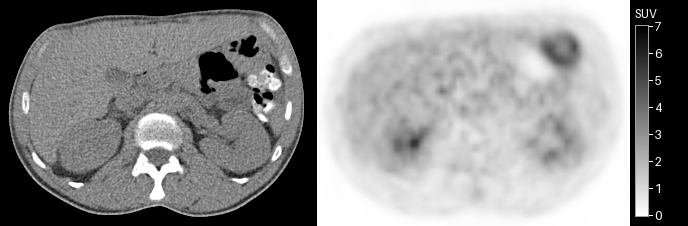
FDG PET/CT, axial view; CT on the left, PET in inverted gray scale on the right.
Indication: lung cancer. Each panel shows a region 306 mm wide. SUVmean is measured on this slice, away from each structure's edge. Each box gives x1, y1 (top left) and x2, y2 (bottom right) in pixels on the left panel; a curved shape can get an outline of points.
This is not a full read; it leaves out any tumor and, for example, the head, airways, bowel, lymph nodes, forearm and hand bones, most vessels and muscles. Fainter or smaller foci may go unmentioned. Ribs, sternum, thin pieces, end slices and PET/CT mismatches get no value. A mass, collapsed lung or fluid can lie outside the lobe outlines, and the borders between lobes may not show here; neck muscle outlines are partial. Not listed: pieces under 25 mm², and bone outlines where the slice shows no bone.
Abdominal level.
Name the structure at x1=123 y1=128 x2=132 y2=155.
Right psoas.
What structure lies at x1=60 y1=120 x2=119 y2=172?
Right kidney, SUVmean about 3.0, above the liver.
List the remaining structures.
Stomach: x1=219 y1=36 x2=266 y2=70; SUVmean about 4.0, well above the liver
Left ribs: x1=285 y1=102 x2=290 y2=118 and x1=273 y1=146 x2=281 y2=159 and x1=233 y1=179 x2=247 y2=182
Left psoas: x1=183 y1=129 x2=193 y2=152
Left kidney: x1=200 y1=113 x2=270 y2=172; SUVmean about 2.5, above the liver
Gallbladder: x1=105 y1=68 x2=127 y2=84; SUVmean about 2.4, above the liver
Vertebrae (parts of two levels): x1=138 y1=113 x2=174 y2=129 and x1=138 y1=141 x2=171 y2=149 and x1=132 y1=153 x2=145 y2=175 and x1=169 y1=156 x2=182 y2=172 and outline 146,162 158,173 164,165 171,164 174,167 173,172 167,172 160,179 163,197 149,197 155,187 155,179 148,173 141,172
Right deep back muscles: x1=82 y1=169 x2=150 y2=205; SUVmean about 0.7
Left deep back muscles: x1=166 y1=166 x2=236 y2=205; SUVmean about 0.7
Aorta: x1=157 y1=93 x2=178 y2=110; SUVmean about 2.1, similar to the liver
Right ribs: x1=23 y1=93 x2=28 y2=112 and x1=33 y1=153 x2=44 y2=167 and x1=69 y1=182 x2=81 y2=187
Inferior vena cava: x1=119 y1=91 x2=144 y2=110; SUVmean about 1.8, similar to the liver
Pancreas: x1=150 y1=63 x2=196 y2=87; SUVmean about 2.1, similar to the liver
Liver: outline 162,23 216,25 238,29 242,35 193,58 159,62 142,72 126,73 118,67 108,68 104,76 112,83 115,92 105,112 69,128 56,149 55,161 46,162 31,139 29,109 34,80 49,51 62,40 88,31; SUVmean about 2.0
On PET there is increased uptake at x1=79 y1=140 x2=85 y2=149 and x1=89 y1=134 x2=104 y2=149, in or next to the right kidney (highest among them: peak SUV 5.6 in this picture).